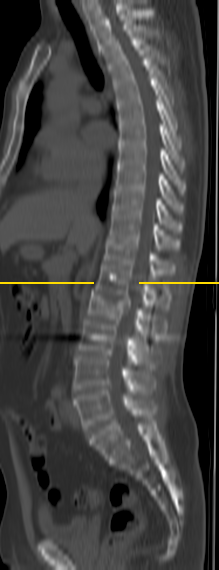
The yellow line on this side view shows where the following axial slice lies.
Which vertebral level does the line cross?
The slice is at L1.
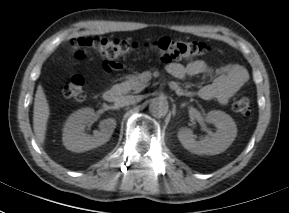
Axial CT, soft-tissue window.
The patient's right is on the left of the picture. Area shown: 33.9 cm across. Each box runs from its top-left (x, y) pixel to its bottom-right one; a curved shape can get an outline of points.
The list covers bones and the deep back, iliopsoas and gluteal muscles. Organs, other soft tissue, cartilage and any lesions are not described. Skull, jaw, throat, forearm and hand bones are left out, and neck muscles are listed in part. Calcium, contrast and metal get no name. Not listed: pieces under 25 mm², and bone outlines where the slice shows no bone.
| Structure | Location |
|---|---|
| L1 vertebra | (123, 114) to (161, 158) |
| left 11th rib | (247, 139) to (254, 151) |
| left 12th rib | (195, 175) to (212, 178) |
| right 10th rib | (25, 96) to (28, 106) |
| right 11th rib | (32, 139) to (39, 152) |
| right 12th rib | (68, 172) to (80, 176) |
| left deep back muscles | (144, 169) to (197, 192) |
| right deep back muscles | (83, 166) to (135, 188) |